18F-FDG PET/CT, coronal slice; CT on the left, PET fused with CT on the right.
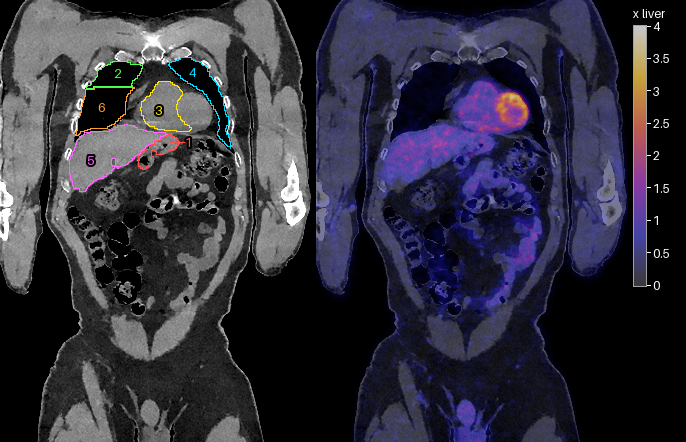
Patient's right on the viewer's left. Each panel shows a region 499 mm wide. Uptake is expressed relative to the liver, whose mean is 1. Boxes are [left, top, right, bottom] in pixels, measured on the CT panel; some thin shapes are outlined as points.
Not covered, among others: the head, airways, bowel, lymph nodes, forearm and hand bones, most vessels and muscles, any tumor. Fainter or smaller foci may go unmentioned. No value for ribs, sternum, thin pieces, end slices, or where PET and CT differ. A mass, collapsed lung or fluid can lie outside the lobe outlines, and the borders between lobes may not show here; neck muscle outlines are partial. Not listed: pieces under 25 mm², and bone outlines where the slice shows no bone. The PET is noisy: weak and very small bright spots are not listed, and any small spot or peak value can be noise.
The plane lies in the front part of the trunk.
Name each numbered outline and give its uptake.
1: stomach with its contents, about 0.9 x liver
2: upper lobe of the right lung, about 0.2 x liver
3: right ventricle, about 1.2 x liver
4: upper lobe of the left lung, about 0.1 x liver
5: liver, mean uptake on this slice 1.0 times the whole liver's mean
6: middle lobe of the right lung, about 0.2 x liver
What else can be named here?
Heart muscle: [177, 92, 212, 128]; about 2.3 x liver
Left ventricle: [186, 99, 206, 123]; about 1.8 x liver
Left humerus: [281, 159, 298, 200]; about 0.2 x liver
Right humerus: [0, 175, 12, 206]; about 0.2 x liver
Sternum: [141, 32, 164, 61]
Right ribs: [115, 51, 123, 60] and [94, 62, 104, 69] and [82, 81, 91, 88] and [77, 99, 81, 109] and [71, 120, 76, 133] and [65, 149, 70, 160] and [61, 180, 67, 190]
Left ribs: [182, 47, 190, 58] and [200, 60, 209, 68] and [214, 77, 221, 85] and [223, 96, 229, 106] and [226, 120, 232, 134] and [235, 152, 240, 165]